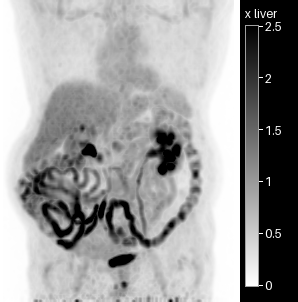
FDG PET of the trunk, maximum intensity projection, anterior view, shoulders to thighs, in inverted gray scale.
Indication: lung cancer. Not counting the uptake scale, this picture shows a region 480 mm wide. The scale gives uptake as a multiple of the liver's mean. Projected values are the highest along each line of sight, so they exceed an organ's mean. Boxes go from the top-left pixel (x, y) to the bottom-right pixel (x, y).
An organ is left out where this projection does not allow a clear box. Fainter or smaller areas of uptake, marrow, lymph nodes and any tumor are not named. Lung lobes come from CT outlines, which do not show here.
From top to bottom:
- Heart: (93, 56) to (163, 102); peak uptake 1.1 times the liver's mean
- Liver: (19, 80) to (130, 177); projected value about 1.1 x the liver's mean
- Spleen: (135, 86) to (193, 122); projected value about 0.8 x the liver's mean
- Right kidney: (60, 116) to (98, 175); peak above 2.5 times the liver's mean, the top of the scale
- Left kidney: (145, 124) to (187, 182); peak above 2.5 times the liver's mean, the top of the scale
- Urinary bladder: (105, 251) to (138, 270); peak above 2.5 times the liver's mean, the top of the scale
Further increased uptake at (40, 194) to (85, 250), (105, 199) to (150, 247), (83, 204) to (98, 235), (32, 174) to (46, 195), (98, 199) to (106, 220) and (20, 186) to (30, 200) (brightest of these: peak above 2.5 times the liver's mean, the top of the scale) lies outside the named organs, though on this projection it may overlap them.